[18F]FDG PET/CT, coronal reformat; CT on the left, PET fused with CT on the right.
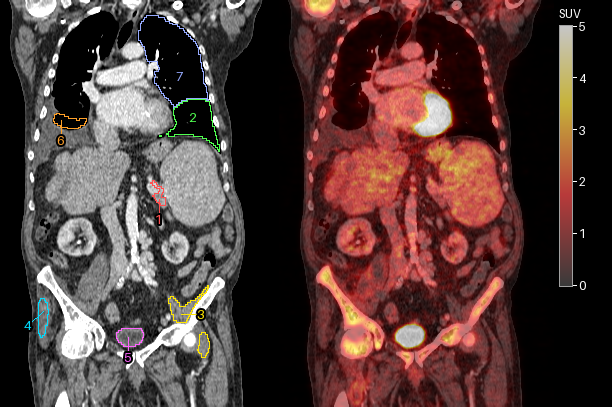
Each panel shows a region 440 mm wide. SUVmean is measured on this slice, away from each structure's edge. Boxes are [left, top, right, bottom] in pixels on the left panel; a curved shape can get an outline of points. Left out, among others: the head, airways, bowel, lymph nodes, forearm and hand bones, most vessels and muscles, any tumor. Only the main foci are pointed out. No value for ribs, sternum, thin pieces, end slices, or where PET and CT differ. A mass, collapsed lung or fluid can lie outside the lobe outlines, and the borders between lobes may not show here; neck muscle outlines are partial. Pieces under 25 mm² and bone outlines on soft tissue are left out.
The plane lies in the middle of the trunk.
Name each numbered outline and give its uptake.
1: pancreas
2: left lower lobe
3: left iliopsoas, SUVmean 0.8
4: right gluteus medius, SUVmean 0.8
5: urinary bladder, peak above SUV 5, the top of the scale
6: right lower lobe
7: left upper lobe, SUVmean 0.4
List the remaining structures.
Left adrenal gland: [148, 199, 153, 205]
Left kidney: [161, 233, 188, 263]; SUVmean 1.7
Right kidney: [57, 218, 95, 256]; SUVmean 1.7
Liver: [45, 146, 129, 213]
Right middle lobe: [52, 86, 88, 119]
Right upper lobe: [53, 13, 116, 93]; SUVmean 0.4
Spleen: [160, 141, 224, 226]
Stomach: [143, 139, 172, 162]
Myocardium: [140, 96, 172, 134]; above SUV 5, the top of the scale
Left atrium: [97, 88, 144, 127]; SUVmean 1.9
Right atrium: [93, 120, 111, 132]; SUVmean 1.4
Left ventricle: [140, 103, 158, 127]; above SUV 5, the top of the scale
Aorta: [126, 193, 137, 260] and [121, 43, 142, 59]; SUVmean 1.4
Left iliac artery: outline 136,261 139,261 147,272 150,270 153,272 151,278 156,283 154,286 150,282 146,282 144,280 140,270 138,269
Left external iliac artery: [166, 313, 169, 320]
Right common iliac artery: [119, 261, 133, 282]
Left common iliac vein: [130, 268, 140, 280]
Left external iliac or femoral vein: [160, 317, 167, 325]
Right iliac vein: outline 115,266 123,268 123,271 109,289 106,297 101,301 100,296 109,280 110,270; SUVmean 1.5
Inferior vena cava: [100, 203, 125, 265] and [93, 128, 119, 160]; SUVmean 1.4
Portal and splenic vein: [146, 182, 158, 194]
Pulmonary artery: [97, 62, 144, 85]; SUVmean 1.5
Left gluteus minimus: [208, 294, 220, 316]
Right gluteus minimus: [46, 291, 59, 337]; SUVmean 0.6
Right iliopsoas: [57, 253, 108, 314] and [67, 364, 76, 378]; SUVmean 1.3
Left ilium, acetabulum and pubic bone: outline 215,278 222,279 223,286 212,296 210,303 200,313 198,320 187,326 186,331 175,344 163,344 161,342 156,346 144,358 141,367 137,361 137,351 149,345 164,328 171,324 187,324 196,304 207,292; SUVmean 2.4
Right ilium and acetabulum: outline 44,266 49,266 56,284 73,305 102,328 104,344 100,348 96,348 95,338 90,337 87,333 83,331 67,331 65,329 65,315 56,296 45,284 37,280 37,276; SUVmean 2.6
Right pubic bone: [117, 351, 133, 367]; SUVmean 2.7
Left clavicle: [173, 0, 181, 8]
Right clavicle: [79, 0, 88, 3]
Left femur: [183, 332, 195, 346]
Right femur: [61, 328, 93, 359] and [55, 390, 69, 406]; SUVmean 2.3
Left humerus: [226, 0, 243, 8]; SUVmean 1.3
Right humerus: [24, 0, 55, 18]; SUVmean 2.8
Right scapula: [61, 0, 70, 7]
Vertebrae (parts of two levels): [123, 0, 140, 3] and [128, 6, 133, 8]
Right ribs: [88, 8, 98, 14] and [68, 23, 78, 31] and [58, 38, 64, 46] and [52, 54, 57, 63] and [48, 69, 53, 78] and [45, 86, 48, 97] and [40, 107, 45, 117] and [34, 129, 38, 140] and [28, 150, 33, 158] and [30, 173, 33, 181] and [29, 201, 33, 209]
Left ribs: [166, 17, 177, 23] and [187, 30, 194, 37] and [199, 47, 203, 53] and [202, 62, 207, 70] and [204, 77, 209, 85] and [209, 94, 212, 102] and [213, 116, 217, 127] and [221, 141, 225, 149] and [223, 163, 226, 172] and [226, 184, 228, 188]